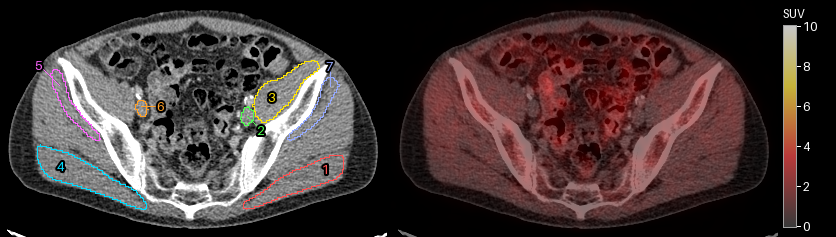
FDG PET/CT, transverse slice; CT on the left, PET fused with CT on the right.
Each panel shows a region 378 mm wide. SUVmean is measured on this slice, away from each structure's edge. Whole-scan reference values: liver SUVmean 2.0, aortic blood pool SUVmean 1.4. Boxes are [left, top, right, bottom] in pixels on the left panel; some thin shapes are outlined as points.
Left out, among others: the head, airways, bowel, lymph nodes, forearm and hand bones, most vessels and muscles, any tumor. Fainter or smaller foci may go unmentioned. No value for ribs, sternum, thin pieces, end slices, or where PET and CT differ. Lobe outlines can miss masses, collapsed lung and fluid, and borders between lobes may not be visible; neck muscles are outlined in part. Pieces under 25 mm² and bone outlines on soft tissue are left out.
Pelvic level.
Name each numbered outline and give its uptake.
1: left gluteus maximus, mean SUV 0.9
2: left iliac vein
3: left iliopsoas muscle, mean SUV 1.3
4: right gluteus maximus, mean SUV 1.0
5: right gluteus minimus, mean SUV 1.4
6: right iliac vein
7: left gluteus minimus, mean SUV 1.4
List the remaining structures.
Left iliac artery: [244, 93, 253, 105]
Right iliac artery: [132, 86, 142, 97]
Left paraspinal muscles: [207, 207, 220, 216]
Right paraspinal muscles: [160, 204, 177, 211]
Left gluteus medius: [280, 86, 350, 166]; mean SUV 1.3
Right gluteus medius: outline 44,78 51,83 66,120 103,152 109,163 93,159 79,149 60,148 38,139 33,126 33,106 35,89; mean SUV 1.5
Right iliopsoas muscle: [70, 57, 133, 119]; mean SUV 1.3
Left iliac bone: outline 327,63 331,68 323,77 310,114 283,138 262,179 247,191 244,161 250,140 264,124 290,106 304,81; mean SUV 1.7
Right iliac bone: outline 58,58 68,61 82,75 93,100 125,124 140,150 139,182 132,185 123,176 101,133 73,102 66,72; mean SUV 1.8
Sacrum: outline 244,146 242,185 245,191 229,205 214,203 203,206 193,216 187,217 179,206 147,199 141,193 143,158 145,165 153,169 156,182 164,189 171,190 178,183 205,184 210,194 217,194 230,185 234,167 241,162; mean SUV 1.1